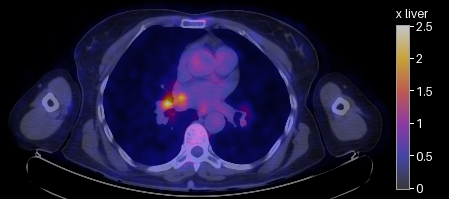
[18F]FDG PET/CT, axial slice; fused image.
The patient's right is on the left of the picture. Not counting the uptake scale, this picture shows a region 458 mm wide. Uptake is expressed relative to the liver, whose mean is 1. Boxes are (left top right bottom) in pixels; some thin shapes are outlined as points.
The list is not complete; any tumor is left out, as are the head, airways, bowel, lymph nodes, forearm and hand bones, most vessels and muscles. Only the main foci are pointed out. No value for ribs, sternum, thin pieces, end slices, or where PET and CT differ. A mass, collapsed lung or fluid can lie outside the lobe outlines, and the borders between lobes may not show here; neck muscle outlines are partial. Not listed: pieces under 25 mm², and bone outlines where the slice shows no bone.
The slice passes through the chest.
| Structure | Location | Uptake |
|---|---|---|
| left lower lobe | (209 97 289 163) | mean uptake 0.3 times the liver's |
| right lower lobe | (104 92 197 164) | mean uptake 0.3 times the liver's |
| right middle lobe | (106 58 176 101) | mean uptake 0.3 times the liver's |
| left upper lobe | (215 29 288 108) | mean uptake 0.2 times the liver's |
| right upper lobe | (113 26 205 71) | mean uptake 0.2 times the liver's |
| left atrium | (185 82 222 107) | mean uptake 0.7 times the liver's |
| right atrium | (178 52 187 72) | - |
| aorta | (188 51 214 76) and (204 113 225 133) | mean uptake 0.8 times the liver's |
| main pulmonary artery | (216 48 235 73) | - |
| left deep back muscles | (199 163 225 177) | - |
| right deep back muscles | (170 163 192 176) | - |
| left humerus | (332 97 348 114) | - |
| right humerus | (43 93 58 111) | mean uptake 0.2 times the liver's |
| sternum | (181 19 206 27) | - |
| vertebrae (parts of two levels) | (174 124 219 168) and (194 162 199 169) | mean uptake 0.9 times the liver's |
| right ribs | (129 27 143 45) and (101 77 107 93) and (98 105 103 121) and (105 127 112 142) and outline 183,146 185,151 172,166 157,171 148,170 148,167 170,162 180,152 and (119 148 133 165) | - |
| left ribs | (240 32 260 48) and (280 71 287 85) and (290 96 295 109) and (285 117 291 132) and (266 140 279 159) and (217 159 250 169) | - |
A focus of increased uptake lies in the chest, right of the midline, next to the right middle lobe, at (162 94 184 108); peak uptake 2.4 times the liver's mean.